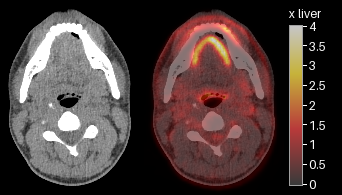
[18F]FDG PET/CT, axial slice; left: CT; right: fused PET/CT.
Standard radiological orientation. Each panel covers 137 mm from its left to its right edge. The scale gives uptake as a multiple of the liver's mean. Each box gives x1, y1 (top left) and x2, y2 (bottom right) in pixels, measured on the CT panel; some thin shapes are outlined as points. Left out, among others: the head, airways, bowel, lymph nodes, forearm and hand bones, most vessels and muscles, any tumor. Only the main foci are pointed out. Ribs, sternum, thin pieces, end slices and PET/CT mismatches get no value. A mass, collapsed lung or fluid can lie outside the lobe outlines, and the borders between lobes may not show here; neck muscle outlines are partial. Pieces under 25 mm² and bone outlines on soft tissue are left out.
Level of the middle cervical spine.
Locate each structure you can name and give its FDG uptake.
Cervical vertebrae (parts of two levels): x1=59 y1=111 x2=78 y2=129 and x1=88 y1=125 x2=96 y2=132 and x1=43 y1=131 x2=60 y2=141 and x1=84 y1=132 x2=94 y2=137 and x1=68 y1=145 x2=76 y2=155
Focal uptake at the level of the middle of the neck, over 4 cm in front of the spine, near the midline, at x1=47 y1=36 x2=86 y2=66: peak above 4 times the liver's mean, the top of the scale. Focal uptake at the level of the middle of the neck, over 4 cm in front of the spine, at x1=70 y1=23 x2=93 y2=43: peak uptake 2.6 times the liver's mean. Focal uptake at the level of the middle of the neck, near the midline, in front of the spine, at x1=54 y1=92 x2=83 y2=100: peak uptake 1.9 times the liver's mean. A focus of increased uptake lies at the level of the middle of the neck, over 4 cm in front of the spine, at x1=41 y1=26 x2=56 y2=38; peak uptake 1.7 times the liver's mean.